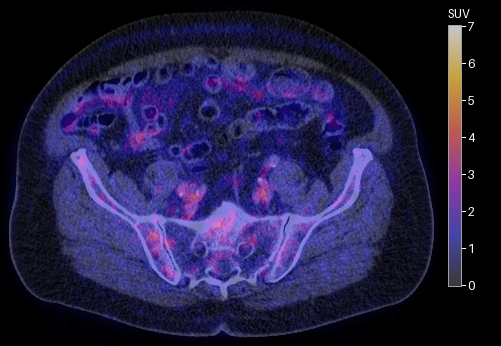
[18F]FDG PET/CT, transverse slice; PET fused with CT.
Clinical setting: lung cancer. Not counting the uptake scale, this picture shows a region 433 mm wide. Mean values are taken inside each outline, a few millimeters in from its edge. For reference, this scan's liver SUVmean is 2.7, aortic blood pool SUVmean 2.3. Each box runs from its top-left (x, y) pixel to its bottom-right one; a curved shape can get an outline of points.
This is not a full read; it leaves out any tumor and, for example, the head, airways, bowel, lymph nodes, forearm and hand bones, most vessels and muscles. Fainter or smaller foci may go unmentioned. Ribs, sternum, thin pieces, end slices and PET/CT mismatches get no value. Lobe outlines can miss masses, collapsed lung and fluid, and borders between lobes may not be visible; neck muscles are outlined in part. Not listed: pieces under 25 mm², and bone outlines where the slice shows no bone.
Pelvic level.
| Structure | Location | Uptake |
|---|---|---|
| left iliac artery | (268, 155) to (279, 166) | - |
| right iliac artery | (177, 183) to (187, 195) | - |
| left iliac vein | (257, 184) to (273, 200) | - |
| right iliac vein | (183, 186) to (196, 200) | - |
| left deep back muscles | (235, 286) to (253, 299) | - |
| right deep back muscles | (191, 284) to (217, 299) | SUVmean 0.8 |
| left gluteus maximus | (269, 247) to (374, 303) | SUVmean 0.9 |
| right gluteus maximus | (65, 243) to (181, 305) | SUVmean 0.9 |
| left gluteus medius | outline (374, 172) (381, 173) (390, 192) (390, 205) (382, 231) (374, 237) (339, 243) (305, 256) (305, 247) (311, 238) (365, 205) | SUVmean 1.0 |
| right gluteus medius | (54, 181) to (139, 251) | SUVmean 1.0 |
| left gluteus minimus | outline (366, 178) (368, 191) (359, 208) (342, 219) (329, 220) (332, 216) (347, 209) (359, 197) (363, 181) | - |
| right gluteus minimus | outline (71, 169) (76, 170) (88, 194) (119, 220) (109, 219) (78, 202) (69, 177) | SUVmean 0.9 |
| left iliopsoas | (269, 152) to (353, 214) | SUVmean 1.1 |
| right iliopsoas | (95, 161) to (177, 212) | SUVmean 1.2 |
| left ilium | outline (355, 147) (367, 149) (371, 156) (359, 176) (356, 199) (338, 214) (317, 223) (294, 265) (281, 279) (271, 282) (269, 277) (289, 216) (313, 215) (339, 197) (354, 169) (352, 150) | SUVmean 1.8 |
| right ilium | outline (78, 149) (85, 150) (88, 162) (112, 196) (138, 215) (159, 218) (157, 226) (162, 232) (162, 243) (176, 272) (174, 283) (163, 279) (152, 268) (134, 227) (89, 194) (83, 175) (71, 157) | SUVmean 2.0 |
| sacrum | (158, 203) to (285, 297) | SUVmean 1.7 |